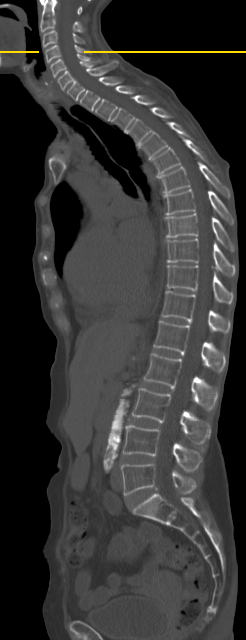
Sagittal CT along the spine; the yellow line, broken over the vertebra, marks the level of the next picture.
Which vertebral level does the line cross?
The line crosses the C4 vertebral body.
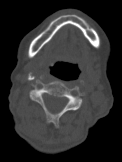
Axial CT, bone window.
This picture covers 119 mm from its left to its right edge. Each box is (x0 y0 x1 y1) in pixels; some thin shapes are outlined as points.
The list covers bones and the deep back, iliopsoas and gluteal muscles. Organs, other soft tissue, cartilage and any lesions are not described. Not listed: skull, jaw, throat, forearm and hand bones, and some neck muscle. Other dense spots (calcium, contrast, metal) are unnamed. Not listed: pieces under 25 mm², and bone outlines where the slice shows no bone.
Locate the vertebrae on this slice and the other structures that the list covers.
C4 vertebra: outline 36,79 44,84 60,81 69,89 78,87 78,92 83,93 80,106 67,109 58,118 58,126 47,121 41,104 30,98